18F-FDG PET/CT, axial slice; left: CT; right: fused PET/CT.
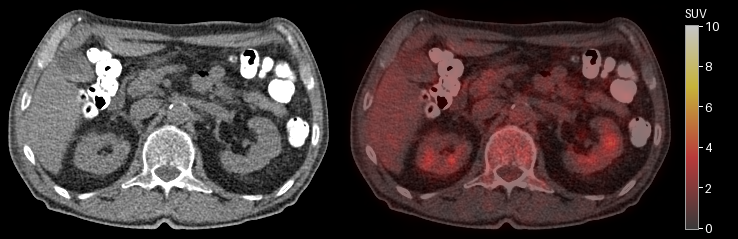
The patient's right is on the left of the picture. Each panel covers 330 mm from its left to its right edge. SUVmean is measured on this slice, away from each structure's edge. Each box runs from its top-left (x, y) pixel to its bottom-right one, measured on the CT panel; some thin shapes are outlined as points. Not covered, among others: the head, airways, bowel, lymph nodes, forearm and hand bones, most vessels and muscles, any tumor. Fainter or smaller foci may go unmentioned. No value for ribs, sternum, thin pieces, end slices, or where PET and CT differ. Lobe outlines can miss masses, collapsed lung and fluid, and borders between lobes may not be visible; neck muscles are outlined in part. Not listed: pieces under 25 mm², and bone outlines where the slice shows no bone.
Abdominal level.
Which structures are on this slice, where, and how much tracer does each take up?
[{"structure": "gallbladder", "location": "(57, 49) to (92, 80)", "uptake": "SUVmean about 1.4"}, {"structure": "left kidney", "location": "(220, 117) to (281, 173)", "uptake": "SUVmean about 2.2"}, {"structure": "right kidney", "location": "(74, 132) to (129, 174)", "uptake": "SUVmean about 2.1"}, {"structure": "liver", "location": "(28, 58) to (79, 173) and (105, 40) to (161, 56) and (62, 29) to (89, 48)", "uptake": "SUVmean about 1.5"}, {"structure": "pancreas", "location": "(127, 66) to (176, 97)", "uptake": "SUVmean about 1.6"}, {"structure": "aorta", "location": "(167, 101) to (190, 123)", "uptake": "SUVmean about 1.6"}, {"structure": "inferior vena cava", "location": "(130, 97) to (158, 117)", "uptake": "SUVmean about 1.4"}, {"structure": "left deep back muscles", "location": "(171, 191) to (243, 219)", "uptake": "SUVmean about 0.6"}, {"structure": "right deep back muscles", "location": "(90, 189) to (161, 216)", "uptake": "SUVmean about 0.7"}, {"structure": "right psoas", "location": "(131, 161) to (136, 170)"}, {"structure": "vertebra", "location": "(122, 126) to (210, 191)", "uptake": "SUVmean about 2.1"}, {"structure": "right ribs", "location": "(22, 92) to (30, 108) and (23, 144) to (33, 162) and (54, 186) to (69, 197) and (79, 194) to (92, 197)"}, {"structure": "left ribs", "location": "(308, 78) to (312, 86) and (313, 124) to (318, 143) and (277, 180) to (292, 194) and (244, 195) to (261, 199)"}]